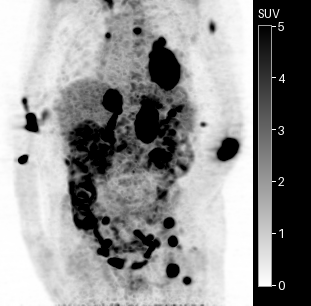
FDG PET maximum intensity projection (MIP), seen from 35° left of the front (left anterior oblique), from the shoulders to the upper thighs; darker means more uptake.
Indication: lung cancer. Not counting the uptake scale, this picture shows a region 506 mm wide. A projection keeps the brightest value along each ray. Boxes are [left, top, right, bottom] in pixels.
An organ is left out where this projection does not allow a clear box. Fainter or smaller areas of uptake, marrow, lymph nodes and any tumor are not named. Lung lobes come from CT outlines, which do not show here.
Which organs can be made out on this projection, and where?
| Structure | Location | Uptake |
|---|---|---|
| liver | [54, 78, 165, 163] | projected value about SUV 2.7 |
| left kidney | [139, 110, 184, 180] | peak over SUV 5, where the scale ends |
| right kidney | [78, 119, 120, 184] | peak over SUV 5, where the scale ends |
Focal uptake at the level of the abdomen, 21 cm right of the midline, at [24, 112, 39, 132]: peak over SUV 5, where the scale ends. Focal uptake at the level of the abdomen, 20 cm right of the midline, at [17, 154, 29, 164]: peak over SUV 5, where the scale ends. Increased uptake in the chest, left of the midline covers [146, 35, 183, 91] (peak over SUV 5, where the scale ends). There is a focus of increased uptake over the left hip bone (peak over SUV 5, where the scale ends), at [167, 235, 178, 247]. A focus of increased uptake lies at the level of the abdomen, 25 cm left of the midline, at [215, 137, 239, 161]; peak over SUV 5, where the scale ends. A focus of increased uptake lies over the left hip bone, at [165, 262, 180, 278]; peak over SUV 5, where the scale ends.
Further areas of uptake project over the abdomen or pelvis at [67, 173, 115, 257], [69, 120, 99, 152], [132, 229, 155, 259], [98, 140, 131, 158], [106, 257, 126, 269] and [165, 108, 180, 128]; highest among them: peak over SUV 5, where the scale ends.